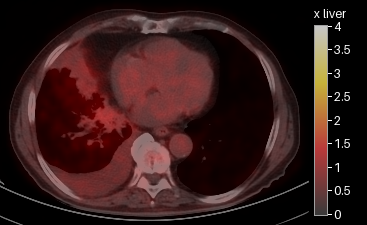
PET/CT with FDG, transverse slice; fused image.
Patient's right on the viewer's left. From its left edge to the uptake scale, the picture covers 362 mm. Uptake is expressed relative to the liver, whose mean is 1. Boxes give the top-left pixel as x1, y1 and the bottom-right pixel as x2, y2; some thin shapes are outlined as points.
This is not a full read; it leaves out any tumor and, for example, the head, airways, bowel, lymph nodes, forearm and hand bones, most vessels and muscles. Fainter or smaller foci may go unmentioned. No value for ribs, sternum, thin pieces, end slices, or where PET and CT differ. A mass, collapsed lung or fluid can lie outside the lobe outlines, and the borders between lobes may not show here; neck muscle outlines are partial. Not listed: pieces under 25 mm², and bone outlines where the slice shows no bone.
The slice passes through the chest.
Outlined structures:
- Left lower lobe: x1=178 y1=89 x2=272 y2=193; mean uptake 0.2 times the liver's
- Right lower lobe: x1=36 y1=73 x2=92 y2=171 and x1=92 y1=149 x2=108 y2=169 and x1=108 y1=143 x2=116 y2=150; mean uptake 0.4 times the liver's
- Left upper lobe: x1=203 y1=30 x2=268 y2=108; mean uptake 0.1 times the liver's
- Myocardium: outline 193,52 202,53 210,59 214,68 214,83 205,106 196,113 186,114 183,110 197,102 204,93 208,81 206,64 200,59 194,59 178,74 157,83 157,79 179,59
- Left atrium: x1=133 y1=93 x2=181 y2=124; mean uptake 0.7 times the liver's
- Right atrium: x1=111 y1=57 x2=152 y2=105; mean uptake 0.8 times the liver's
- Left ventricle: x1=157 y1=60 x2=207 y2=109; mean uptake 0.8 times the liver's
- Right ventricle: x1=135 y1=39 x2=193 y2=80; mean uptake 0.7 times the liver's
- Aorta: x1=169 y1=133 x2=193 y2=157; mean uptake 0.8 times the liver's
- Left deep back muscles: x1=157 y1=192 x2=186 y2=205; mean uptake 0.4 times the liver's
- Right deep back muscles: x1=117 y1=191 x2=148 y2=205; mean uptake 0.4 times the liver's
- Sternum: x1=141 y1=20 x2=168 y2=32
- Vertebrae (parts of two levels): x1=137 y1=143 x2=168 y2=173 and x1=140 y1=178 x2=146 y2=182 and x1=137 y1=183 x2=170 y2=196
- Right ribs: x1=44 y1=43 x2=67 y2=67 and x1=29 y1=92 x2=34 y2=123 and outline 38,156 43,160 52,174 77,196 78,199 64,192 52,181 43,169 and x1=131 y1=168 x2=140 y2=185
- Left ribs: x1=259 y1=54 x2=274 y2=92 and x1=265 y1=120 x2=278 y2=155 and x1=166 y1=169 x2=172 y2=183 and x1=200 y1=189 x2=240 y2=202